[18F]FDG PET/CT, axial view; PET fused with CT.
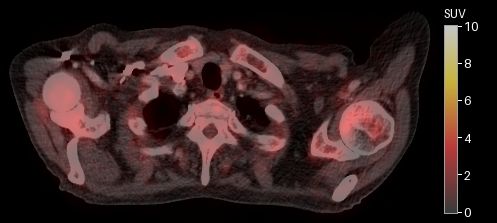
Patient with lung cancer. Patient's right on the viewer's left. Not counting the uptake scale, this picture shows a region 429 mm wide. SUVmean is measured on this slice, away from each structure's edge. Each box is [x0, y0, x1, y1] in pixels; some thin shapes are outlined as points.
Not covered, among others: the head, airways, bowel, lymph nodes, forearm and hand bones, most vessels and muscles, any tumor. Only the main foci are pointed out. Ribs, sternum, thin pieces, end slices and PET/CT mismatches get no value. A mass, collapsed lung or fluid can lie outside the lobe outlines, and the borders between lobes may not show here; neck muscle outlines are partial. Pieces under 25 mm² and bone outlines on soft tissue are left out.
Level of the thoracic inlet.
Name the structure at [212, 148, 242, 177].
Left deep back muscles, SUVmean 0.8.
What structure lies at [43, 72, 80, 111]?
Right humerus, SUVmean 1.9.
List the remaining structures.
Right upper lobe: [145, 97, 176, 127]
Left thyroid lobe: [212, 53, 231, 81]
Right scapula: outline 78,103 87,116 108,118 108,125 102,133 95,139 83,139 78,146 78,159 84,175 82,184 69,178 67,146 72,134 50,116 51,111 63,112; SUVmean 1.9
Right thyroid lobe: [193, 54, 211, 73]
Right ribs: [140, 88, 158, 100] and [181, 106, 194, 125] and [129, 118, 145, 134] and [145, 147, 171, 154]
Left clavicle: [231, 45, 282, 86]; SUVmean 1.6
Left scapula: [311, 123, 359, 160] and [332, 175, 356, 201]; SUVmean 1.6
Left ribs: [265, 106, 284, 120] and [229, 113, 243, 131] and [251, 135, 285, 150]
Left humerus: [339, 100, 393, 155]; SUVmean 1.9
Right deep back muscles: [171, 141, 201, 176]; SUVmean 0.7
Vertebrae (parts of two levels): [194, 100, 230, 116] and outline 197,118 225,121 227,130 238,140 236,145 222,142 214,149 208,162 207,184 202,182 202,149 196,140 186,136; SUVmean 1.8
Left upper lobe: [239, 100, 265, 122]
Right clavicle: [161, 38, 202, 65]; SUVmean 2.0